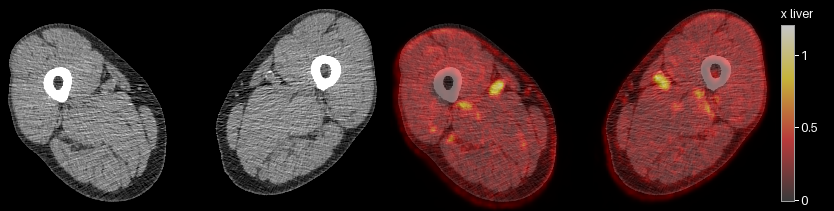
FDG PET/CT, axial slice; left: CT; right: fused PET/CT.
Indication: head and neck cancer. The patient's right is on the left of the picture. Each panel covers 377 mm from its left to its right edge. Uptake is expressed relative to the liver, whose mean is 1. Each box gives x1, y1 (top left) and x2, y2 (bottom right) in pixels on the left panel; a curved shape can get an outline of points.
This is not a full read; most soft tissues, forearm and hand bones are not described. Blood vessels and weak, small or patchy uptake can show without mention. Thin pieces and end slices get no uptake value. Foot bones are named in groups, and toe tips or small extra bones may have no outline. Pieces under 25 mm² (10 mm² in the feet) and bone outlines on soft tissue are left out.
Thighs.
| Structure | Location | Uptake |
|---|---|---|
| left femur | x1=310 y1=55 x2=340 y2=90 | mean uptake 0.2 times the liver's |
| right femur | x1=43 y1=67 x2=71 y2=102 | mean uptake 0.1 times the liver's |